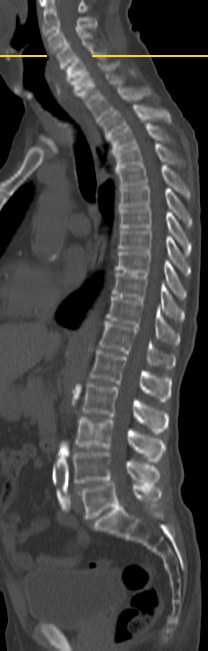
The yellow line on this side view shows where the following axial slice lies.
The line runs through the body of C4.
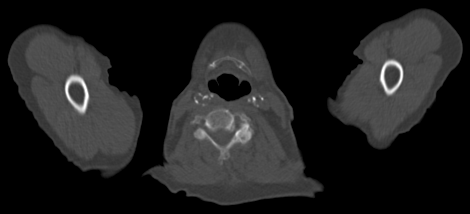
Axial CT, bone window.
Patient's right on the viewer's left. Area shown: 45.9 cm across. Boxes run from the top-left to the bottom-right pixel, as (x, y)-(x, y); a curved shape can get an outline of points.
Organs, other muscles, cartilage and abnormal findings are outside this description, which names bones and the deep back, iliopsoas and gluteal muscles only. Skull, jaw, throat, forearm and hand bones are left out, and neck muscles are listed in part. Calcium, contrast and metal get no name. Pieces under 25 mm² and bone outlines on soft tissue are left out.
| Structure | Location |
|---|---|
| C4 | (191, 109)-(250, 130) |
| part of C5 | outline (243, 122) (247, 122) (253, 129) (251, 138) (244, 144) (232, 144) (228, 149) (228, 158) (223, 159) (221, 164) (219, 149) (208, 139) (194, 136) (199, 128) (217, 145) (225, 146) |
| left humerus | (380, 58)-(403, 96) |
| right humerus | (65, 73)-(89, 115) |
| left paraspinal muscles (part) | (236, 154)-(252, 170) |